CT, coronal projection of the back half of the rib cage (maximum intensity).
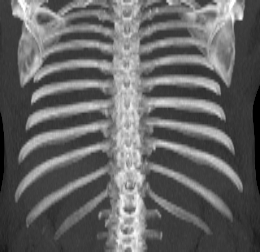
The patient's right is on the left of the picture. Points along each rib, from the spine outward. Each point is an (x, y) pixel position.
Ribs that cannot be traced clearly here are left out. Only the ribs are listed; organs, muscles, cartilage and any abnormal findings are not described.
Right 2nd rib: (98, 2) (76, 1) (58, 13)
Right 3rd rib: (98, 14) (77, 14)
Right 4th rib: (98, 28) (77, 28)
Right 5th rib: (97, 45) (77, 44) (56, 48)
Right 6th rib: (97, 64) (76, 64) (55, 67)
Right 7th rib: (97, 83) (76, 84) (56, 88)
Right 8th rib: (98, 105) (77, 108) (56, 113)
Right 9th rib: (98, 126) (77, 132) (57, 137)
Right 10th rib: (99, 146) (78, 154) (57, 162)
Right 11th rib: (99, 172) (78, 182) (57, 194)
Right 12th rib: (98, 198) (77, 215) (56, 235)
Left 2nd rib: (198, 7)
Left 3rd rib: (156, 10)
Left 4th rib: (156, 26) (177, 24)
Left 5th rib: (156, 44) (177, 41)
Left 6th rib: (155, 63) (176, 59) (197, 59)
Left 7th rib: (155, 80) (176, 80) (196, 82)
Left 8th rib: (156, 102) (177, 103) (198, 105)
Left 9th rib: (156, 121) (177, 126) (198, 131)
Left 10th rib: (156, 143) (178, 149) (199, 156)
Left 11th rib: (157, 168) (178, 176) (199, 189)
Left 12th rib: (157, 199) (177, 211) (198, 221)